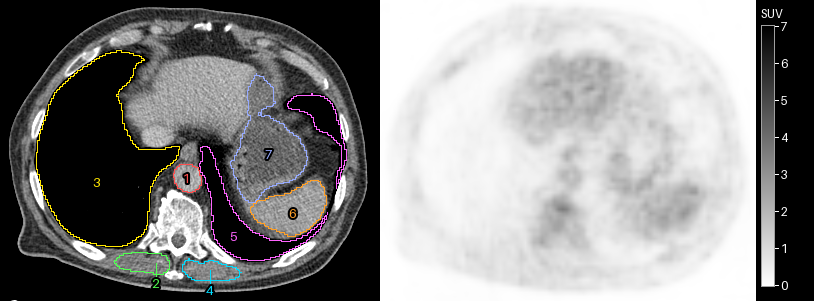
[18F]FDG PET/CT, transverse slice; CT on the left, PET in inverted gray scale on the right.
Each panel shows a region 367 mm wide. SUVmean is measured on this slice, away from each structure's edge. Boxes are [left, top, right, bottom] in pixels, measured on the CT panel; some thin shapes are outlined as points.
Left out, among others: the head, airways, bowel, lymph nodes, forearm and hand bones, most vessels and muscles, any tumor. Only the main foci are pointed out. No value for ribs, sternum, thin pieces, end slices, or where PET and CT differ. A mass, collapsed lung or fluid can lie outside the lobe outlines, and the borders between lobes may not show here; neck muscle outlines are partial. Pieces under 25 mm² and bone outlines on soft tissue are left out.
Lower chest and upper abdomen.
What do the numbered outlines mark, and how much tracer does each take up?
1: aorta, mean SUV 1.6
2: right paraspinal muscles, mean SUV 0.9
3: lower lobe of the right lung, mean SUV 0.3
4: left paraspinal muscles, mean SUV 0.9
5: lower lobe of the left lung, mean SUV 0.6
6: spleen, mean SUV 2.1
7: stomach with its contents, mean SUV 1.2
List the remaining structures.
Liver: [128, 56, 255, 129]; mean SUV 2.0
IVC: [142, 123, 173, 146]; mean SUV 1.4
Vertebrae (parts of two levels): [151, 192, 206, 259] and [165, 270, 183, 277]; mean SUV 2.1
Right ribs: [65, 59, 76, 75] and [31, 112, 44, 139] and [30, 172, 42, 209] and [139, 225, 157, 247] and [74, 241, 104, 259]
Left ribs: [339, 115, 347, 140] and [334, 176, 344, 209] and [202, 233, 233, 262] and outline 307,243 313,243 313,245 306,252 296,257 293,262 287,265 273,266 279,262 282,255